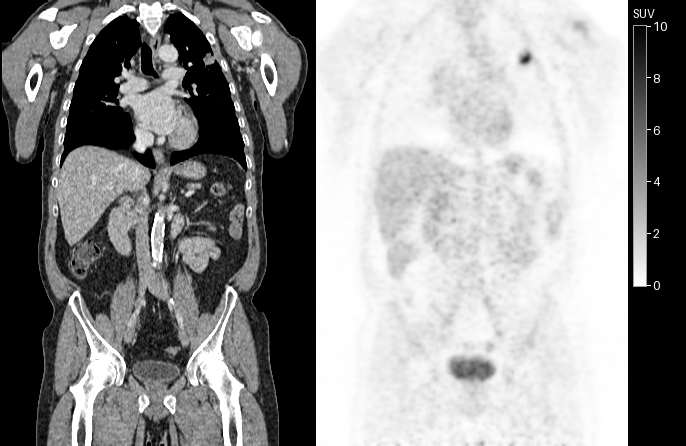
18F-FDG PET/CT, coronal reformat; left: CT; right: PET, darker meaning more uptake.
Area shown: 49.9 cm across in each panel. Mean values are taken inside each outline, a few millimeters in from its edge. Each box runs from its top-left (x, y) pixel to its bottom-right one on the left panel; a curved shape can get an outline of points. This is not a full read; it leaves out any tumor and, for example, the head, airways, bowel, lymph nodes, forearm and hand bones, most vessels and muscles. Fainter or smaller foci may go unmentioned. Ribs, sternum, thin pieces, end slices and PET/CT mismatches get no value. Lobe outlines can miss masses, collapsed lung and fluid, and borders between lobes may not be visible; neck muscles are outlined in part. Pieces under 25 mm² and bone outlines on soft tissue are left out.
The plane lies in the middle of the trunk.
Urinary bladder (132, 362) to (178, 381): peak SUV 6.8 in this picture. Liver (57, 144) to (135, 244) and (143, 167) to (150, 183): SUVmean 2.1. Left lower lobe, (171, 122) to (246, 168), SUVmean 0.1, well below the liver. Right lower lobe outline (122, 114) (128, 114) (132, 140) (127, 141) (121, 147) (80, 143) (68, 150) (60, 164) (61, 156) (65, 149) (63, 141) (67, 141) (86, 127) (116, 120) and (136, 150) to (154, 166): SUVmean 0.3, well below the liver. The right middle lobe is at (65, 90) to (121, 140), SUVmean 0.5, well below the liver. Left upper lobe, (165, 13) to (238, 132), SUVmean 0.5, well below the liver. The right upper lobe is at (73, 17) to (140, 95), SUVmean 0.5, well below the liver. Pancreas: (127, 206) to (142, 226) and (186, 182) to (199, 188). The stomach is at (173, 159) to (205, 179), SUVmean 1.8, similar to the liver. The myocardium is at (169, 112) to (198, 147), SUVmean 2.0, similar to the liver. The left atrium is at (134, 90) to (180, 134), SUVmean 1.7, below the liver. Right atrium at (134, 127) to (148, 140). The left ventricle is at (176, 122) to (180, 132). Aorta (151, 212) to (163, 263) and (158, 47) to (177, 61): SUVmean 1.6, below the liver. Left iliac artery at outline (169, 298) (171, 298) (180, 317) (182, 322) (182, 329) (177, 321) (172, 305) (169, 304). The left common iliac artery is at (160, 272) to (167, 291). Right iliac artery at outline (141, 300) (143, 301) (140, 305) (138, 314) (135, 315) (135, 318) (132, 323) (127, 325) (127, 322) (129, 321) (133, 311) (138, 306). The left iliac vein is at (148, 272) to (167, 299) and (179, 330) to (187, 346), SUVmean 1.3, below the liver. The right common iliac vein is at (138, 275) to (147, 303), SUVmean 1.6, below the liver. Right iliac vein (124, 324) to (133, 342): SUVmean 1.2, below the liver. The inferior vena cava is at (136, 217) to (151, 273) and (129, 163) to (143, 190) and (133, 131) to (153, 153) and (138, 195) to (143, 207), SUVmean 1.6, below the liver. The portal and splenic vein is at (185, 189) to (193, 196) and (101, 186) to (112, 188). The pulmonary artery is at (119, 75) to (147, 93) and (162, 69) to (182, 81), SUVmean 1.7, below the liver. Left gluteus medius, (232, 302) to (254, 370), SUVmean 0.7. Right gluteus medius, (54, 307) to (74, 379), SUVmean 0.7. Left gluteus minimus, (223, 320) to (238, 370), SUVmean 0.9. The right gluteus minimus is at (74, 317) to (86, 364), SUVmean 0.9. Left iliopsoas, (173, 277) to (224, 349), SUVmean 0.8. The right iliopsoas is at (84, 281) to (133, 349), SUVmean 1.0. Left ilium and acetabulum, outline (228, 287) (234, 290) (236, 297) (222, 332) (219, 347) (222, 357) (220, 361) (206, 361) (201, 366) (197, 366) (195, 371) (196, 383) (193, 385) (188, 381) (186, 365) (193, 352) (199, 348) (216, 327) (225, 308), SUVmean 1.2. Left pubic bone (163, 394) to (174, 413): SUVmean 1.0. Right ilium and acetabulum outline (75, 290) (79, 294) (82, 312) (93, 326) (93, 329) (112, 349) (118, 352) (125, 364) (125, 378) (120, 385) (115, 383) (115, 373) (109, 364) (93, 363) (90, 359) (92, 352) (86, 334) (80, 320) (68, 303): SUVmean 1.1. Right pubic bone at (139, 394) to (148, 411). Left femur, (199, 358) to (242, 445), SUVmean 0.7. Right femur (70, 360) to (115, 445): SUVmean 0.7. The left humerus is at (260, 52) to (276, 95) and (252, 28) to (262, 48), SUVmean 0.6. Right humerus (25, 64) to (41, 100): SUVmean 0.5. Left scapula (231, 24) to (252, 50) and (252, 11) to (269, 25): SUVmean 1.0. The right scapula is at (50, 24) to (75, 48) and (40, 7) to (56, 20), SUVmean 0.8. Vertebrae (parts of two levels) (139, 2) to (161, 20) and (143, 19) to (159, 33): SUVmean 2.0. Right ribs: outline (124, 4) (126, 6) (133, 7) (132, 10) (121, 12) (107, 23) (102, 23) (108, 15) (112, 15) (118, 11) (121, 7) (124, 6) and (86, 36) to (93, 44) and (76, 60) to (81, 70) and (68, 82) to (73, 93) and (63, 101) to (69, 110) and (61, 118) to (65, 126) and (59, 135) to (62, 143) and (56, 154) to (60, 164) and (52, 178) to (56, 186) and (53, 206) to (57, 215). Left ribs at (163, 4) to (174, 8) and (183, 11) to (199, 23) and (206, 34) to (213, 44) and (221, 62) to (226, 70) and (229, 84) to (234, 93) and (235, 103) to (239, 111) and (238, 118) to (243, 126) and (243, 135) to (248, 145) and (246, 156) to (250, 166) and (246, 180) to (250, 188) and (247, 206) to (250, 215).
Focal uptake in the left lung field, in or next to the left upper lobe, at (203, 51) to (215, 65): peak SUV 8.6 in this picture. A focus of increased uptake lies at the level of the lower neck or upper chest, 18 cm left of the midline, next to the left scapula and the left humerus, at (260, 24) to (265, 27); peak SUV 3.1 in this picture.